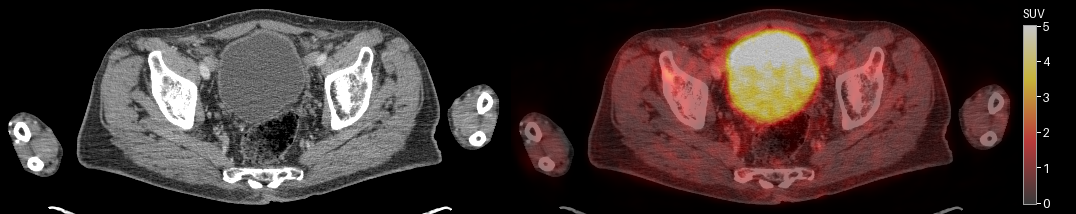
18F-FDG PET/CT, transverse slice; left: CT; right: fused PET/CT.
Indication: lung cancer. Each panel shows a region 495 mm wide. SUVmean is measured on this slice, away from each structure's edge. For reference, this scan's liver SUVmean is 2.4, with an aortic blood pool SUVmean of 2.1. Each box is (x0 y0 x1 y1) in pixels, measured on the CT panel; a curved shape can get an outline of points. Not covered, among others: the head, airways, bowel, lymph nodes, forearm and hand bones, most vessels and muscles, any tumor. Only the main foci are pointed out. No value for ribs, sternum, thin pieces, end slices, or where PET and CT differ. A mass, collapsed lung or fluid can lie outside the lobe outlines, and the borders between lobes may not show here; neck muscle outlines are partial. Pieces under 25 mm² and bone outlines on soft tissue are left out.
Pelvis.
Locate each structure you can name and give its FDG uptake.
| Structure | Location | Uptake |
|---|---|---|
| urinary bladder | (218 32 306 111) | peak over SUV 5, where the scale ends |
| left external iliac artery | (318 53 326 64) | - |
| right external iliac artery | (199 62 209 78) | - |
| left external iliac vein | (307 53 317 66) | - |
| right external iliac vein | (207 59 214 69) | - |
| left gluteus maximus | outline 410,120 408,138 391,155 331,180 320,183 309,180 310,171 319,162 358,137 397,127 | SUVmean about 0.6 |
| right gluteus maximus | (112 127 222 186) | SUVmean about 0.7 |
| left gluteus medius | (378 53 417 127) | SUVmean about 0.8 |
| right gluteus medius | (102 67 145 132) | SUVmean about 0.7 |
| left gluteus minimus | (363 50 394 121) | SUVmean about 1.0 |
| right gluteus minimus | outline 129,57 138,60 141,86 165,121 149,115 130,93 124,79 124,65 | SUVmean about 0.8 |
| left iliopsoas | (324 34 374 72) | SUVmean about 0.9 |
| right iliopsoas | (144 40 197 79) | SUVmean about 1.1 |
| left ilium and acetabulum | (326 47 372 129) | SUVmean about 1.0 |
| right ilium | (149 51 195 129) | SUVmean about 1.3 |
| sacrum | (224 168 302 187) | SUVmean about 0.9 |